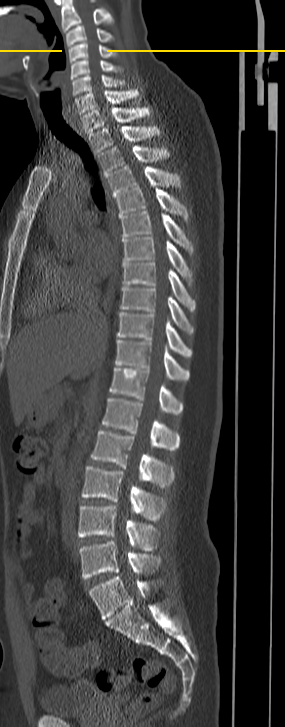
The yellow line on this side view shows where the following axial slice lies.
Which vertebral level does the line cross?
The slice is at C4.
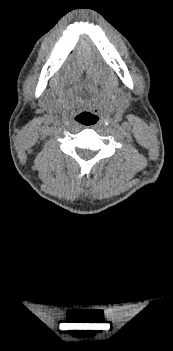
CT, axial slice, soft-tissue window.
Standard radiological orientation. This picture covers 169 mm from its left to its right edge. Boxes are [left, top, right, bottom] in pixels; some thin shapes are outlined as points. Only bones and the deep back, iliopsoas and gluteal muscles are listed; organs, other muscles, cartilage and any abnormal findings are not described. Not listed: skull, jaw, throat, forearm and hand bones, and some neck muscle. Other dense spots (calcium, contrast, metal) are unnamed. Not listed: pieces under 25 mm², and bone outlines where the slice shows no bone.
Labeled structures:
C4 vertebra: [60, 129, 120, 173]